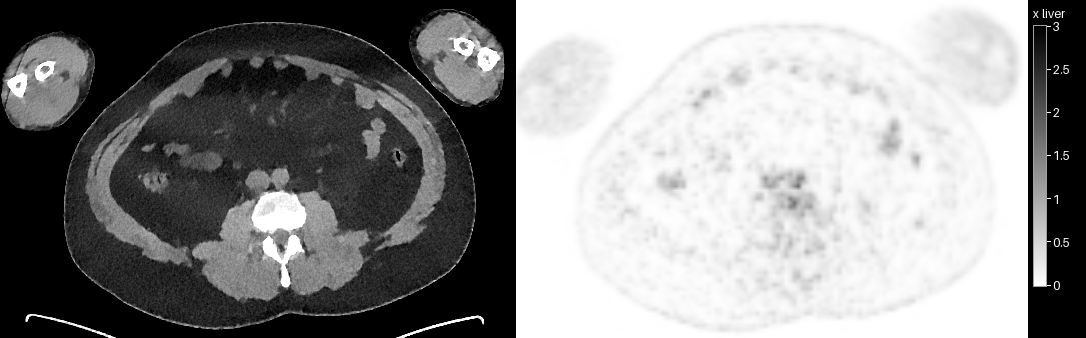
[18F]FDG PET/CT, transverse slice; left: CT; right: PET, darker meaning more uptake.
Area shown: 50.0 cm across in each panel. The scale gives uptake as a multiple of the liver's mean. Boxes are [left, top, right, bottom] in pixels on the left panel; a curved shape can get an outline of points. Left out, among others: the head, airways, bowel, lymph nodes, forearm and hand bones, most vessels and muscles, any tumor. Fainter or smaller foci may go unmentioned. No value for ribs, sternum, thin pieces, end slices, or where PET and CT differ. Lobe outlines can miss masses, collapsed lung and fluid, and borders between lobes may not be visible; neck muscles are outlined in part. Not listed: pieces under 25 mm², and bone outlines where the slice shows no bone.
The slice passes through the abdomen.
Anatomy and uptake:
- Aorta: [272, 168, 289, 184]; mean uptake 0.9 times the liver's
- Inferior vena cava: [245, 171, 271, 188]; mean uptake 0.8 times the liver's
- Left deep back muscles: [292, 246, 357, 291]; mean uptake 0.2 times the liver's
- Right deep back muscles: [209, 255, 277, 297]; mean uptake 0.2 times the liver's
- Left psoas: [301, 192, 336, 234]; mean uptake 0.2 times the liver's
- Right psoas: [223, 203, 251, 246]; mean uptake 0.2 times the liver's
- Vertebrae (parts of two levels): [252, 192, 304, 231] and [288, 235, 303, 253] and [262, 237, 272, 251] and [285, 243, 295, 260] and [267, 245, 278, 259] and [281, 265, 289, 287]; mean uptake 0.7 times the liver's